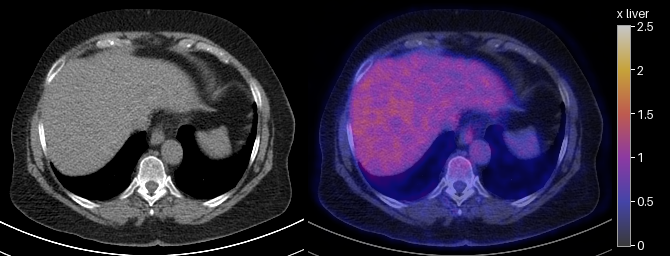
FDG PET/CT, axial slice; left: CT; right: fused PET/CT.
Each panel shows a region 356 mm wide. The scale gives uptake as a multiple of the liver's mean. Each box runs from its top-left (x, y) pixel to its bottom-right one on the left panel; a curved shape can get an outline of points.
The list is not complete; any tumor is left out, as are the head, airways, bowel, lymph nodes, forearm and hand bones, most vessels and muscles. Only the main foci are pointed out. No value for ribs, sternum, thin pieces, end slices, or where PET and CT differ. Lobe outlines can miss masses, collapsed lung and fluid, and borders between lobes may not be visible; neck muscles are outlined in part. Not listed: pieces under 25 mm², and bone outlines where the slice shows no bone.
Level of the lung bases and upper abdomen.
Structures:
Liver: (43, 50) to (193, 175); mean uptake on this slice 1.0 times the whole liver's mean
Left lower lobe: (176, 115) to (255, 198); mean uptake 0.3 times the liver's
Right lower lobe: outline (140, 132) (144, 132) (147, 145) (131, 169) (129, 184) (107, 199) (86, 198) (77, 194) (64, 186) (55, 173) (71, 178) (97, 173) (112, 162) (132, 136); mean uptake 0.4 times the liver's
Spleen: (196, 126) to (230, 157); mean uptake 0.5 times the liver's
Stomach: (190, 87) to (193, 96)
Aorta: (160, 140) to (182, 164); mean uptake 0.7 times the liver's
Inferior vena cava: (128, 113) to (148, 128); mean uptake 0.8 times the liver's
Left deep back muscles: (156, 200) to (199, 220); mean uptake 0.3 times the liver's
Right deep back muscles: (103, 199) to (146, 221); mean uptake 0.4 times the liver's
Vertebrae (parts of two levels): (138, 156) to (165, 193) and (142, 193) to (161, 205); mean uptake 0.8 times the liver's
Right ribs: (47, 60) to (63, 81) and (39, 124) to (45, 152) and (122, 178) to (137, 197) and (70, 194) to (98, 208)
Left ribs: (251, 84) to (260, 107) and (250, 137) to (258, 163) and (165, 176) to (181, 196) and (203, 194) to (227, 206)